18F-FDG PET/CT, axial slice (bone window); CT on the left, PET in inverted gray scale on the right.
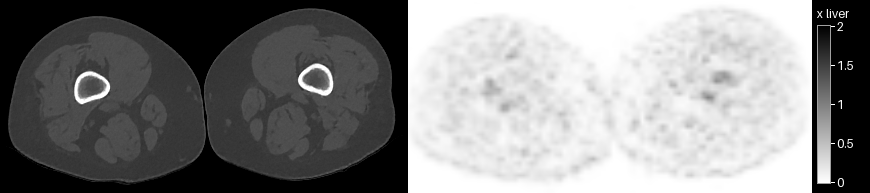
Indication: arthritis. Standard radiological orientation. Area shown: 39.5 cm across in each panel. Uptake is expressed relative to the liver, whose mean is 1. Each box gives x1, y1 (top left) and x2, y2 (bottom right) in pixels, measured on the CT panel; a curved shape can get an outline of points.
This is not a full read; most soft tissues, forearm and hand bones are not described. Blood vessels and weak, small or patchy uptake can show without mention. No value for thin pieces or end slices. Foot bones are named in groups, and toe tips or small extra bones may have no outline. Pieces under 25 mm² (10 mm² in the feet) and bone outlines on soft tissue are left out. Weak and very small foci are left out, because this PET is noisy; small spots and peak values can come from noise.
The slice passes through the thighs.
| Structure | Location | Uptake |
|---|---|---|
| left femur | x1=298 y1=62 x2=334 y2=96 | mean uptake 0.5 times the liver's |
| right femur | x1=73 y1=69 x2=111 y2=104 | mean uptake 0.4 times the liver's |